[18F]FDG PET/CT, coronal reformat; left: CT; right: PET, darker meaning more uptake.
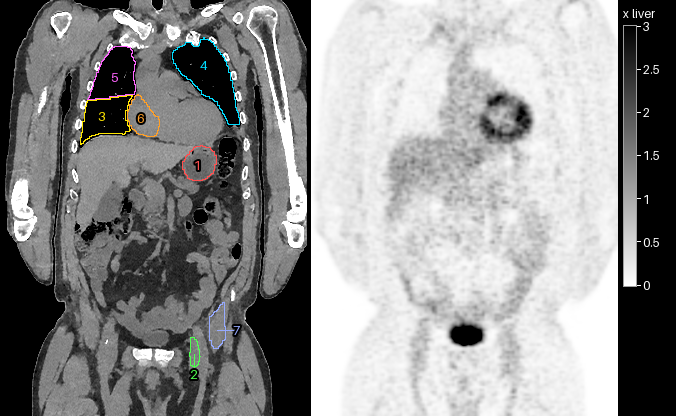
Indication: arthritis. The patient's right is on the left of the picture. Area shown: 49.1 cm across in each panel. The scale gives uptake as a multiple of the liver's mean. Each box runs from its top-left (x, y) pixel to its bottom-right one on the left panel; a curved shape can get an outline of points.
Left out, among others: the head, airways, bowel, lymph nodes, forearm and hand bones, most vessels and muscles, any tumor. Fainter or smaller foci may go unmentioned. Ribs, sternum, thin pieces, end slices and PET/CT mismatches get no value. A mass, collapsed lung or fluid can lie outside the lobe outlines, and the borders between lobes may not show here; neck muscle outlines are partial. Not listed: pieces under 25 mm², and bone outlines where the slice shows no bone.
The plane lies in the front part of the trunk.
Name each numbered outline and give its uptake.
1: stomach, mean uptake 0.5 times the liver's
2: left femoral vein, mean uptake 0.7 times the liver's
3: right middle lobe, mean uptake 0.2 times the liver's
4: left upper lobe, mean uptake 0.1 times the liver's
5: right upper lobe, mean uptake 0.1 times the liver's
6: right atrium, mean uptake 0.8 times the liver's
7: left iliopsoas, mean uptake 0.2 times the liver's
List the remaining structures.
Urinary bladder: (142, 330) to (167, 345); peak above 3 times the liver's mean, the top of the scale
Gallbladder: (95, 182) to (122, 219); mean uptake 0.4 times the liver's
Liver: (76, 135) to (192, 223); mean uptake on this slice 1.0 times the whole liver's mean
Pancreas: (142, 191) to (163, 225) and (177, 176) to (199, 193); mean uptake 0.7 times the liver's
Left thyroid lobe: (156, 9) to (166, 16)
Right thyroid lobe: (151, 11) to (155, 16)
Myocardium: outline (192, 96) (204, 97) (210, 100) (219, 110) (222, 116) (222, 128) (215, 138) (208, 141) (183, 141) (175, 138) (170, 130) (166, 119) (167, 116) (173, 117) (180, 130) (186, 135) (205, 136) (215, 128) (216, 117) (208, 104) (198, 101) (185, 108) (180, 108) (178, 102); mean uptake 2.0 times the liver's
Left ventricle: (168, 102) to (215, 135); mean uptake 1.5 times the liver's
Right ventricle: (157, 116) to (175, 140); mean uptake 0.9 times the liver's
Aorta: (136, 54) to (171, 111); mean uptake 0.8 times the liver's
Left external iliac or femoral artery: (193, 326) to (207, 366); mean uptake 0.8 times the liver's
Right external iliac or femoral artery: (98, 320) to (112, 359); mean uptake 0.6 times the liver's
Right external iliac or femoral vein: (105, 331) to (116, 361); mean uptake 0.7 times the liver's
Portal and splenic vein: (143, 179) to (165, 195) and (129, 164) to (138, 174) and (173, 189) to (181, 195); mean uptake 0.8 times the liver's
Pulmonary artery: (160, 70) to (184, 95); mean uptake 0.8 times the liver's
Right iliopsoas: (81, 306) to (98, 348); mean uptake 0.2 times the liver's
Left pubic bone near the pubic tubercle: (155, 350) to (173, 361); mean uptake 0.4 times the liver's
Left ilium: (231, 292) to (232, 299)
Right pubic bone near the pubic tubercle: (132, 349) to (150, 359); mean uptake 0.5 times the liver's
Left clavicle: (201, 2) to (222, 15) and (167, 24) to (179, 39); mean uptake 0.5 times the liver's
Right clavicle: outline (114, 9) (127, 12) (133, 19) (144, 24) (149, 21) (152, 29) (146, 38) (140, 38) (131, 26) (116, 19) (112, 15); mean uptake 0.5 times the liver's
Left humerus: outline (259, 2) (266, 2) (277, 12) (275, 46) (277, 47) (277, 55) (279, 56) (279, 64) (285, 85) (286, 105) (288, 106) (291, 135) (293, 136) (295, 161) (306, 197) (305, 216) (301, 221) (291, 221) (286, 218) (287, 211) (292, 205) (289, 174) (287, 173) (287, 161) (280, 125) (276, 116) (276, 107) (265, 64) (264, 50) (261, 42) (250, 30) (250, 27) (247, 26) (250, 9); mean uptake 0.2 times the liver's
Right humerus: (11, 171) to (34, 218) and (51, 10) to (70, 39) and (37, 82) to (47, 116); mean uptake 0.1 times the liver's
Left scapula: (233, 11) to (242, 21)
Right ribs: (119, 35) to (131, 46) and (107, 44) to (112, 50) and (95, 62) to (100, 69) and (87, 81) to (92, 90) and (81, 100) to (86, 109) and (75, 120) to (81, 129) and (71, 141) to (76, 153) and (72, 170) to (77, 183) and (70, 190) to (77, 199)
Left ribs: (185, 31) to (198, 44) and (209, 37) to (215, 43) and (223, 54) to (228, 60) and (230, 71) to (235, 79) and (235, 91) to (239, 100) and (239, 112) to (244, 123) and (244, 139) to (248, 150) and (242, 166) to (246, 179) and (244, 189) to (249, 198)